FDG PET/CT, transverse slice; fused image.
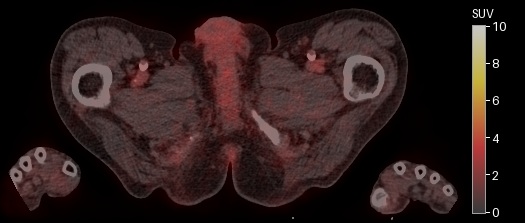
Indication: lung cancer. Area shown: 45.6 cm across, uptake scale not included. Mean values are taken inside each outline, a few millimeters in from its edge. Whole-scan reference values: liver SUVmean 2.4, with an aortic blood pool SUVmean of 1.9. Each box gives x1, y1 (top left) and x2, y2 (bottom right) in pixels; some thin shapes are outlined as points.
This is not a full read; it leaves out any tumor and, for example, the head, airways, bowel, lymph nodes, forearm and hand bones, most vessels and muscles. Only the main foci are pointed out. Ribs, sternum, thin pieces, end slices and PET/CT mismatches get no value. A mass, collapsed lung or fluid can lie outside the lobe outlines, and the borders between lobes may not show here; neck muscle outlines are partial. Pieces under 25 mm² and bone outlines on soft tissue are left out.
The slice passes through the pelvis.
Left gluteus maximus outline 358,109 368,113 368,117 343,156 323,173 293,177 290,173 293,163 311,152 344,115: SUVmean 0.6. The right gluteus maximus is at outline 96,118 117,127 135,153 160,170 161,177 142,180 133,176 91,129 91,121, SUVmean 0.5. The left inferior pubic (ischiopubic) ramus and ischium are at outline 252,109 277,130 280,135 280,145 275,145 265,136 252,116. The left femur is at x1=343 y1=55 x2=384 y2=101, SUVmean 0.5. Right femur x1=72 y1=63 x2=111 y2=108: SUVmean 0.5.